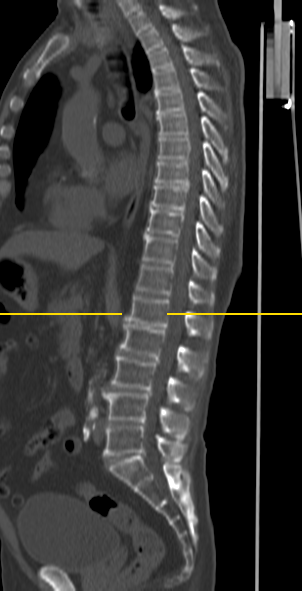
Sagittal CT along the spine; the yellow line, broken over the vertebra, marks the level of the next picture.
The line crosses the L1 vertebral body.
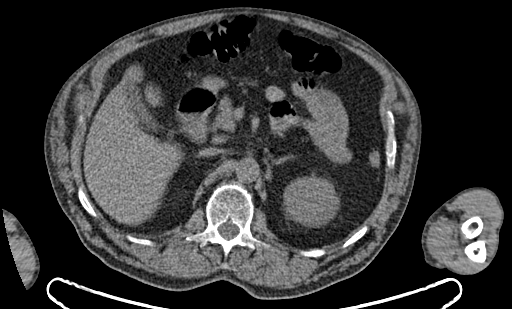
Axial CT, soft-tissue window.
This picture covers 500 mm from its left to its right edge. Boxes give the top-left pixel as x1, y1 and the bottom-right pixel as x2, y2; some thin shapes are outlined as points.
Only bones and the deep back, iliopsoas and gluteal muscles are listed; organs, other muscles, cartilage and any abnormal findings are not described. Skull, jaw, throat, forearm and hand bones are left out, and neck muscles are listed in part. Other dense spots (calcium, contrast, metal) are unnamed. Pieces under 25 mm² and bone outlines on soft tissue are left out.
The L1 vertebra is at x1=188 y1=185 x2=262 y2=255. Left 10th rib at x1=386 y1=140 x2=394 y2=164. The left 11th rib is at x1=345 y1=226 x2=367 y2=245. Left 12th rib at x1=303 y1=251 x2=323 y2=255. Right 11th rib at x1=78 y1=190 x2=94 y2=215. Right 12th rib: x1=127 y1=236 x2=150 y2=244. Left deep back muscles at x1=231 y1=248 x2=307 y2=284. Right deep back muscles: x1=141 y1=245 x2=219 y2=275. Left psoas at x1=257 y1=219 x2=263 y2=229. Right psoas at x1=191 y1=213 x2=202 y2=227.